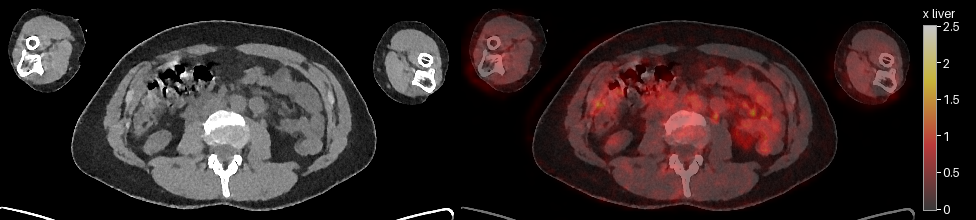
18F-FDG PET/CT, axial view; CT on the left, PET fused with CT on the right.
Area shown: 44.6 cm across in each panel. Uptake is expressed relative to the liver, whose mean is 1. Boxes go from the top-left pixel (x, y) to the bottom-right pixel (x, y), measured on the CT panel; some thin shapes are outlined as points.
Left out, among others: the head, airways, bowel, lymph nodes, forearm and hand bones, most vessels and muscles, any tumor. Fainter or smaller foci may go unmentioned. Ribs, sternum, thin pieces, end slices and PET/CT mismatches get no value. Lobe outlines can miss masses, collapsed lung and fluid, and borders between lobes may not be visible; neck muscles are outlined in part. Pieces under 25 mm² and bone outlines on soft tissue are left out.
Abdominal level.
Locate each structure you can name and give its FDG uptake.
Structures:
Right kidney: (144, 130) to (170, 152)
Aorta: (230, 95) to (246, 111)
Left deep back muscles: (232, 165) to (291, 198); mean uptake 0.2 times the liver's
Right deep back muscles: (155, 167) to (219, 197); mean uptake 0.3 times the liver's
Left psoas: (250, 121) to (269, 157); mean uptake 0.2 times the liver's
Right psoas: (180, 121) to (200, 155); mean uptake 0.3 times the liver's
Vertebrae (parts of two levels): (204, 110) to (245, 135) and (212, 138) to (220, 141) and (207, 155) to (216, 167) and (233, 155) to (242, 164) and (213, 161) to (237, 195)